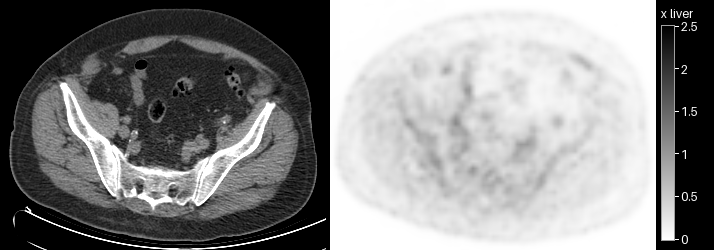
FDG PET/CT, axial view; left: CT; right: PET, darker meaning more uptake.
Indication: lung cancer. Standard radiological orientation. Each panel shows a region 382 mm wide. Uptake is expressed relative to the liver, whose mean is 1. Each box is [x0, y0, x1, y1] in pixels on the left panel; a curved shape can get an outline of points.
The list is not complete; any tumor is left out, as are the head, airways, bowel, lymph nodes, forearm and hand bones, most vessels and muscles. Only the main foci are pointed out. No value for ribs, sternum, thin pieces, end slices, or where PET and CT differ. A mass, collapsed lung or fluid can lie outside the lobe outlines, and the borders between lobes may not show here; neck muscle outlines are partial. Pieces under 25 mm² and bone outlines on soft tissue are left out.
The slice passes through the pelvis.
The left iliac artery is at [219, 116, 230, 123]. Right iliac artery at [122, 116, 129, 122]. Left iliac vein at [192, 139, 208, 149]. Right iliac vein: [119, 126, 129, 137]. The left deep back muscles are at [158, 205, 180, 216]. Right deep back muscles [126, 198, 148, 212]: mean uptake 0.5 times the liver's. Left gluteus maximus [198, 188, 272, 218]: mean uptake 0.3 times the liver's. Right gluteus maximus outline 43,163 53,165 104,192 111,201 110,205 95,204 61,188 44,174 41,169: mean uptake 0.4 times the liver's. Left gluteus medius, outline 285,122 291,126 295,140 284,173 274,180 220,191 222,184 233,173 273,146 276,134, mean uptake 0.3 times the liver's. The right gluteus medius is at [33, 96, 95, 177], mean uptake 0.4 times the liver's. The left gluteus minimus is at outline 273,112 279,113 284,118 284,123 265,150 243,162 242,159 261,141 266,122, mean uptake 0.3 times the liver's. The right gluteus minimus is at outline 54,90 59,93 65,118 83,143 84,149 72,142 62,131 51,100. The left iliopsoas is at outline 260,101 264,103 263,111 246,135 228,148 219,148 216,140 219,128 233,128, mean uptake 0.3 times the liver's. The right iliopsoas is at [70, 83, 118, 136], mean uptake 0.5 times the liver's. Left ilium, outline 267,103 273,103 274,106 256,147 237,160 213,192 197,205 194,200 209,159 217,152 241,141, mean uptake 0.6 times the liver's. The right ilium is at outline 61,83 73,95 87,123 112,148 116,163 115,195 103,183 90,149 69,125, mean uptake 0.7 times the liver's. The sacrum is at [113, 148, 206, 209], mean uptake 0.6 times the liver's.